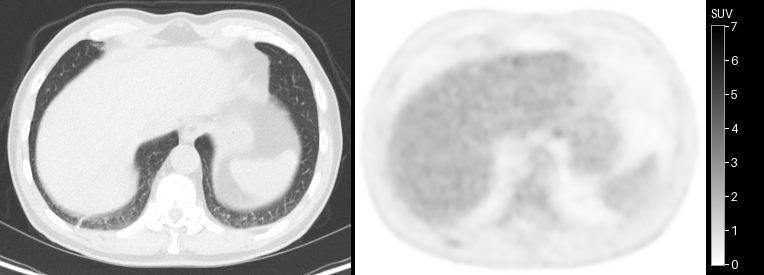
PET/CT with FDG, axial slice (lung window); CT on the left, PET in inverted gray scale on the right.
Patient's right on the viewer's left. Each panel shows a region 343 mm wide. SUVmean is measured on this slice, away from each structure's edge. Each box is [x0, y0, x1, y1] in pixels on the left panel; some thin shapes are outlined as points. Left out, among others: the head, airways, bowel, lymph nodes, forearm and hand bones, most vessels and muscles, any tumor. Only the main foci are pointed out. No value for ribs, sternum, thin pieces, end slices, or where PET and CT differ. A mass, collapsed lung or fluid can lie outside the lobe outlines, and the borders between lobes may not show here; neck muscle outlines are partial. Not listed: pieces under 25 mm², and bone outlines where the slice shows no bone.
Lower chest and upper abdomen.
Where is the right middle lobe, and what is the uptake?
Outline 84,39 101,42 103,52 68,81 46,106 35,107 45,77 65,51; SUVmean 0.3.
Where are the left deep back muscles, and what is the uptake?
At [179, 232, 240, 252]; SUVmean 0.5.
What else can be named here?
Aorta: [170, 145, 200, 172]; SUVmean 1.2
Spleen: [230, 150, 295, 196]; SUVmean 1.1
Right ribs: [31, 72, 43, 93] and [22, 121, 29, 140] and [24, 161, 31, 182] and outline 151,203 154,214 146,224 130,234 117,235 118,232 139,220 and [47, 212, 69, 230]
Right deep back muscles: [118, 231, 169, 250]; SUVmean 0.6
Left ribs: [316, 84, 325, 110] and [320, 132, 326, 152] and [309, 175, 319, 196] and [196, 207, 222, 232] and [255, 221, 287, 238]
Inferior vena cava: [144, 122, 166, 136]
Liver: [38, 47, 223, 212]; SUVmean 1.7
Right lower lobe: outline 39,107 46,107 35,134 34,163 38,180 56,207 85,218 109,213 128,204 138,187 139,173 135,167 138,148 144,142 177,131 178,143 155,173 148,200 131,224 121,229 85,229 67,223 50,209 33,180 28,156 30,124 35,108; SUVmean 0.6
Vertebrae (parts of two levels): [148, 174, 200, 233] and [169, 234, 177, 253]; SUVmean 1.5
Left upper lobe: [255, 42, 317, 126]; SUVmean 0.3
Left lower lobe: outline 289,113 318,127 317,158 308,189 291,212 272,223 255,227 222,224 213,217 205,203 196,139 206,134 214,148 211,184 215,198 221,204 239,210 260,207 285,193 298,169 301,142; SUVmean 0.5
Stomach: [215, 116, 254, 152]; SUVmean 1.3